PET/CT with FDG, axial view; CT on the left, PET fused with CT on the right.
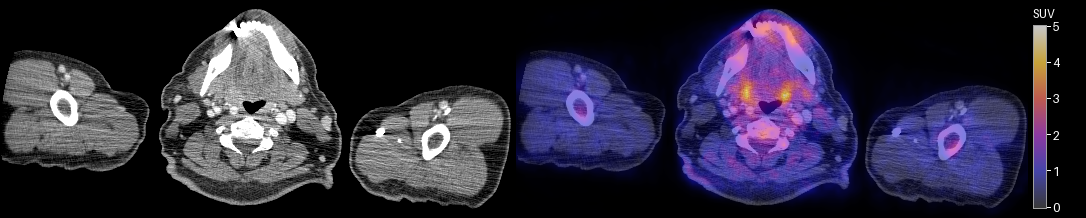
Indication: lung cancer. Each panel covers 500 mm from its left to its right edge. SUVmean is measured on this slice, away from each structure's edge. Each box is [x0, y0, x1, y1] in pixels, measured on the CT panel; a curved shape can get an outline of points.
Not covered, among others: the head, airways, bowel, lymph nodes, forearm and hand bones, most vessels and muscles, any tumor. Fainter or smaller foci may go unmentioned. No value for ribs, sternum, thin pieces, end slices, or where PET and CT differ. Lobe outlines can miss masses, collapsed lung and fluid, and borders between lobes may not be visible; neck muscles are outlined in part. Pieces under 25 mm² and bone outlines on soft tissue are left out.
Level of the middle cervical spine.
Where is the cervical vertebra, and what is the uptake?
At [232, 117, 263, 137] and [270, 129, 277, 136] and [219, 135, 238, 151] and [253, 140, 272, 151]; SUVmean 2.3.
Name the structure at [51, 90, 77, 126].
Right humerus, SUVmean 1.4.
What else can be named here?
Left humerus: [421, 124, 449, 160]; SUVmean 1.5
Focal uptake at the level of the middle of the neck, left of the midline, in front of the spine, at [264, 86, 274, 101]: peak SUV 4.6 in this picture. There is a focus of increased uptake at the level of the middle of the neck, right of the midline, in front of the spine (peak SUV 4.2 in this picture), at [226, 84, 234, 100].